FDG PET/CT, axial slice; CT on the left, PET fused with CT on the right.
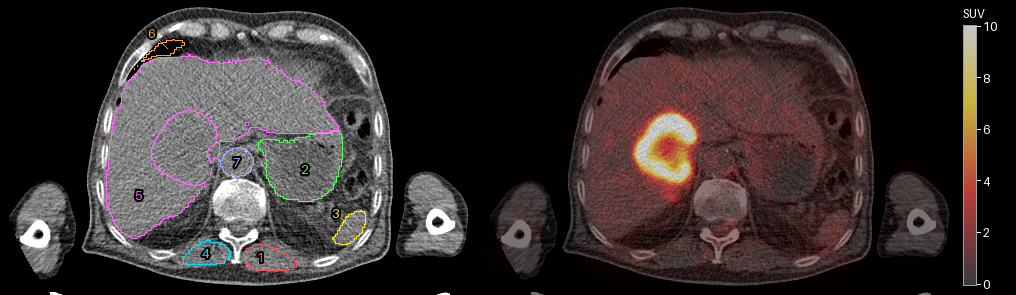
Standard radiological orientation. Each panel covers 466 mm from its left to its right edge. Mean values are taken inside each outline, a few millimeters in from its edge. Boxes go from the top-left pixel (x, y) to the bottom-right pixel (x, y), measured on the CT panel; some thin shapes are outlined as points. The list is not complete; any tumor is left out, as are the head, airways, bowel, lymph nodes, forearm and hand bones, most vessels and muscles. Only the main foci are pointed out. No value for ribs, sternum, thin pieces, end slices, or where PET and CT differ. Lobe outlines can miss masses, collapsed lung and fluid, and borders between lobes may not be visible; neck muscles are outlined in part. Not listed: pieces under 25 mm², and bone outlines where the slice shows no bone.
Level of the lung bases and upper abdomen.
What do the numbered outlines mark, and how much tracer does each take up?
1: left deep back muscles, SUVmean 0.6
2: stomach, SUVmean 0.7, below the liver
3: spleen, SUVmean 1.1, similar to the liver
4: right deep back muscles, SUVmean 0.5
5: liver, SUVmean 1.1
6: right middle lobe
7: aorta, SUVmean 1.0, similar to the liver
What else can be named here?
Right adrenal gland: (202, 173) to (211, 195)
Left humerus: (426, 208) to (454, 234); SUVmean 0.2
Right humerus: (21, 219) to (49, 247); SUVmean 0.2
Vertebrae (parts of two levels): (215, 179) to (265, 206) and (225, 217) to (234, 219) and outline (220, 233) (230, 234) (237, 239) (248, 234) (256, 234) (256, 238) (241, 247) (237, 261) (234, 263) (232, 261) (235, 258) (234, 247) (228, 241) (220, 238); SUVmean 0.9
Right ribs: (119, 51) to (142, 84) and (105, 111) to (111, 132) and (102, 147) to (107, 165) and (97, 181) to (103, 202) and (111, 227) to (128, 244) and (151, 251) to (174, 258)
Left ribs: (375, 114) to (381, 136) and (374, 157) to (380, 175) and (373, 191) to (380, 212) and (354, 230) to (370, 248) and (313, 256) to (338, 266)
There is also increased uptake at (152, 111) to (216, 184) (peak above SUV 10, the top of the scale).